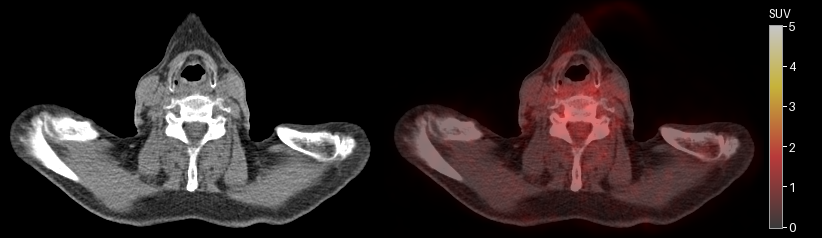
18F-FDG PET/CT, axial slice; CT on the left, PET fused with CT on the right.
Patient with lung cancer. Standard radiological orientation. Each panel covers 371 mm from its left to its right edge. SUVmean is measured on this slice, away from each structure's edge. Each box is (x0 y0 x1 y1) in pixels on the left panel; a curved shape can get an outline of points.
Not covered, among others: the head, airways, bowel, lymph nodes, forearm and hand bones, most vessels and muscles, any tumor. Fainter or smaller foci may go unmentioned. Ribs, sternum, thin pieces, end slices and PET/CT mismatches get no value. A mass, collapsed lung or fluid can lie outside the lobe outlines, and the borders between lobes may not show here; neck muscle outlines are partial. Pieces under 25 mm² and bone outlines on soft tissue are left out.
The slice passes through the middle of the neck.
[{"structure": "left paraspinal muscles (part)", "location": "(199 146 224 183)", "uptake": "mean SUV 0.8"}, {"structure": "right paraspinal muscles (part)", "location": "(159 144 183 180)", "uptake": "mean SUV 0.5"}, {"structure": "left clavicle", "location": "(277 127 338 158)", "uptake": "mean SUV 0.6"}, {"structure": "right clavicle", "location": "(44 117 97 140)", "uptake": "mean SUV 0.4"}, {"structure": "left scapula", "location": "(338 138 354 158)"}, {"structure": "right scapula", "location": "outline 39,119 46,145 78,180 52,169 33,155 31,141"}, {"structure": "cervical vertebrae (parts of three levels)", "location": "(165 96 229 115) and (167 110 224 143) and (187 149 198 191)", "uptake": "mean SUV 1.3"}]